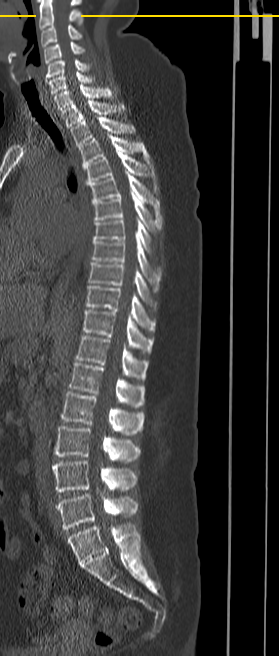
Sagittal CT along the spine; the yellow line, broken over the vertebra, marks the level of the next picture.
The line runs through the body of C2.
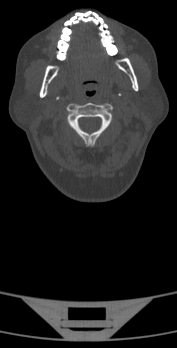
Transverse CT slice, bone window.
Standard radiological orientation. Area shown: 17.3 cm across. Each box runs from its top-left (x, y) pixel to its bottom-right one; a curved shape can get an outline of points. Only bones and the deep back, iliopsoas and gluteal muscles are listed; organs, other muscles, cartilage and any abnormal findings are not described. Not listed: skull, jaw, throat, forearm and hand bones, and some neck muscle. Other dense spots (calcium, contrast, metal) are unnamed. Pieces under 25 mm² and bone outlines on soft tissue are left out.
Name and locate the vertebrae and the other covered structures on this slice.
C2 vertebra: (66, 103) to (111, 145)